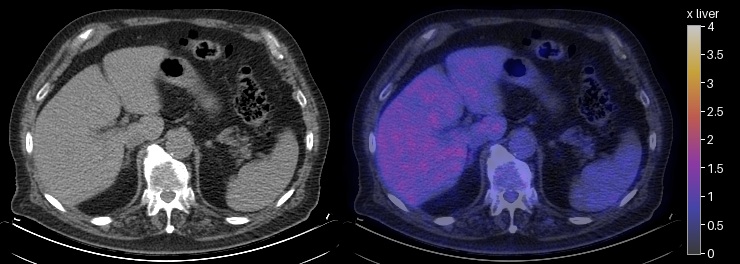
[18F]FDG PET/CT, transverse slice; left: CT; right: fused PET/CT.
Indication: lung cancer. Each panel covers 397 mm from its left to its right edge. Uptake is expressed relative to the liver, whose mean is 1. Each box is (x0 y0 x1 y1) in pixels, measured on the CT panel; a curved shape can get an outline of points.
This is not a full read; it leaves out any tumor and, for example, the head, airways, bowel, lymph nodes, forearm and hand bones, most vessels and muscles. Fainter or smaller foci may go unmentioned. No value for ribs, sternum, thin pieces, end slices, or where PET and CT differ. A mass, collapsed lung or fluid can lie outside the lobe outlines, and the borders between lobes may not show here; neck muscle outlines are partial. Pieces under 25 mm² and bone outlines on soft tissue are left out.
Abdomen.
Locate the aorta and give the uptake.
At (165 129 191 158); mean uptake 0.8 times the liver's.
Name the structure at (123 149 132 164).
Right adrenal gland.
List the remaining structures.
Right deep back muscles: (117 213 163 234); mean uptake 0.3 times the liver's
Liver: (33 46 168 205); mean uptake on this slice 1.0 times the whole liver's mean
Left deep back muscles: (174 212 217 234); mean uptake 0.3 times the liver's
Inferior vena cava: (124 134 144 148)
Portal and splenic vein: (220 136 235 145) and (122 118 127 123)
Pancreas: (234 137 250 158)
Stomach: (156 56 219 112); mean uptake 0.5 times the liver's
Vertebra: (146 147 188 232); mean uptake 0.8 times the liver's
Right ribs: (36 84 47 99) and (26 133 31 152) and (45 194 64 210) and (91 217 111 224)
Left ribs: (297 91 305 105) and (307 133 312 148) and (276 189 293 205) and (226 218 249 223)
Spleen: (226 132 298 210); mean uptake 0.7 times the liver's